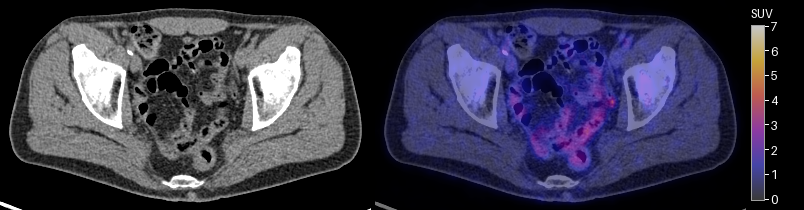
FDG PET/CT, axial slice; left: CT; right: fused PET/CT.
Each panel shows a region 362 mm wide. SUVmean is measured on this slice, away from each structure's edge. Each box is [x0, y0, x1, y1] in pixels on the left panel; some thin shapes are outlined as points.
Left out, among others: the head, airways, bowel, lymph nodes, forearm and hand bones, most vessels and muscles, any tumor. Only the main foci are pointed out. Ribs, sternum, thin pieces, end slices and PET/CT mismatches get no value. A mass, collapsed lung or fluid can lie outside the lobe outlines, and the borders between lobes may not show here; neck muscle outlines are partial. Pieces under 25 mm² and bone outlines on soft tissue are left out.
Pelvic level.
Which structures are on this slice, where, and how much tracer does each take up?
On this slice:
- Left external iliac artery: [248, 42, 254, 50]
- Right external iliac artery: [128, 45, 133, 54]
- Left external iliac vein: [235, 48, 250, 67]
- Right external iliac vein: [131, 55, 140, 71]
- Left gluteus maximus: outline 338,117 340,142 333,150 280,162 239,182 226,184 221,181 221,174 229,166 258,146 277,138 294,137 327,125; SUVmean 0.7
- Right gluteus maximus: outline 34,111 55,125 119,146 147,171 154,184 141,184 96,162 35,147 31,141; SUVmean 0.7
- Left gluteus medius: outline 317,46 324,49 337,69 339,116 317,127 283,130 323,90 323,72 314,59; SUVmean 0.7
- Right gluteus medius: [31, 52, 70, 124]; SUVmean 0.7
- Left gluteus minimus: outline 306,45 313,48 317,66 316,88 290,121 280,124 305,79; SUVmean 0.9
- Right gluteus minimus: outline 58,45 65,48 66,71 88,113 75,107 55,82 52,58; SUVmean 0.7
- Left iliopsoas: [251, 28, 300, 62]; SUVmean 0.9
- Right iliopsoas: [71, 26, 125, 64]; SUVmean 0.8
- Left ilium and acetabulum: [248, 46, 299, 130]; SUVmean 1.2
- Right ilium and acetabulum: [72, 45, 125, 127]; SUVmean 1.1
- Sacrum: [163, 175, 202, 187]